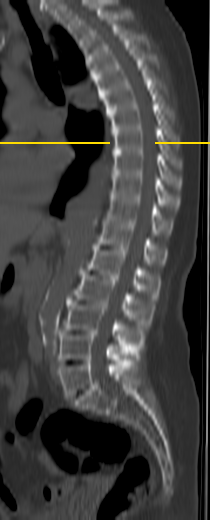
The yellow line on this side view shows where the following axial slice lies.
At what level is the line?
The line runs through the body of T8.
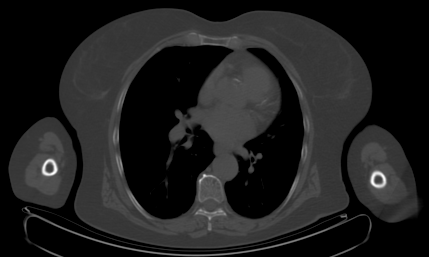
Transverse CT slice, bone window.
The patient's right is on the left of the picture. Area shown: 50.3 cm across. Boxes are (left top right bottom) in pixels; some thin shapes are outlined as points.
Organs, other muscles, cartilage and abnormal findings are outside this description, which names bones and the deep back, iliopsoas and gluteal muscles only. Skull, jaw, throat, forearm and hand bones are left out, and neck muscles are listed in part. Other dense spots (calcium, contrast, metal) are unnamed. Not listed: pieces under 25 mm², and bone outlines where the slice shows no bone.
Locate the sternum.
At (199 35 230 45).
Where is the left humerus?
At (370 169 385 188).
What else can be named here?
T8 vertebra: (198 175 223 202) and (195 209 225 218)
Left deep back muscles: (214 218 245 230)
Right ribs: (117 89 126 111) and (113 128 118 145) and (116 156 123 176) and (127 191 151 218)
Part of T7: (208 222 210 230)
Right deep back muscles: (180 216 205 230)
Right humerus: (42 158 58 176)
Left ribs: (292 79 302 98) and (304 117 308 132) and (301 146 306 162) and (283 176 298 206)